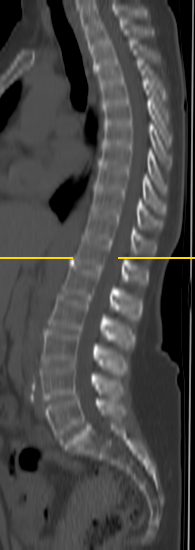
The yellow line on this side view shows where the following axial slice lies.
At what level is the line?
The line runs through the body of T12.
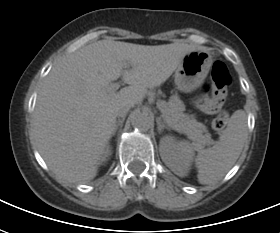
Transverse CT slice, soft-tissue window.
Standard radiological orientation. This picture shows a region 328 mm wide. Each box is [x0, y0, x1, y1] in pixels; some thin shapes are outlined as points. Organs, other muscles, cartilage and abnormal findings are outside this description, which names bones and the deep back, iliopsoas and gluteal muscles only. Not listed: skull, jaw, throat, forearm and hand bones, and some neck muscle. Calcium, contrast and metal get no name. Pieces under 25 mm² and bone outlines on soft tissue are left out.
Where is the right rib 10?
At [35, 153, 46, 169].
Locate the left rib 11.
At [183, 187, 195, 193].
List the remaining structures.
Left rib 9: [249, 115, 254, 130]
Left paraspinal muscles: [145, 182, 190, 208]
Right rib 11: [78, 186, 91, 191]
T12: [118, 134, 155, 187]
Right rib 8: [41, 63, 50, 76]
Left rib 7: [225, 49, 237, 62]
Right paraspinal muscles: [83, 183, 133, 207]
Left rib 10: [224, 166, 238, 180]
Right rib 9: [29, 94, 35, 111]
Left rib 12: [157, 165, 161, 171]
Right rib 12: [112, 165, 119, 173]
Left rib 8: [241, 79, 248, 90]